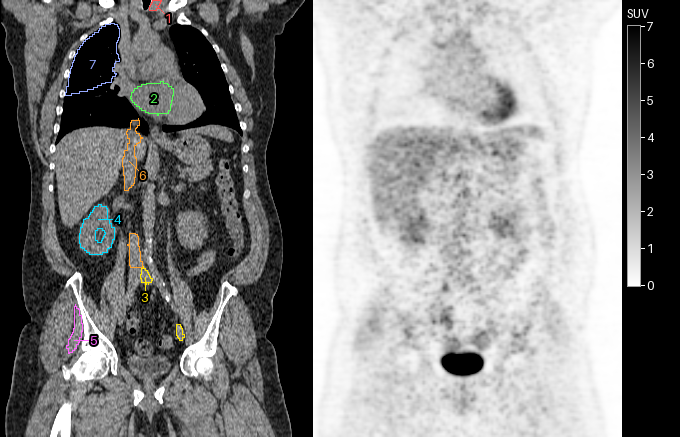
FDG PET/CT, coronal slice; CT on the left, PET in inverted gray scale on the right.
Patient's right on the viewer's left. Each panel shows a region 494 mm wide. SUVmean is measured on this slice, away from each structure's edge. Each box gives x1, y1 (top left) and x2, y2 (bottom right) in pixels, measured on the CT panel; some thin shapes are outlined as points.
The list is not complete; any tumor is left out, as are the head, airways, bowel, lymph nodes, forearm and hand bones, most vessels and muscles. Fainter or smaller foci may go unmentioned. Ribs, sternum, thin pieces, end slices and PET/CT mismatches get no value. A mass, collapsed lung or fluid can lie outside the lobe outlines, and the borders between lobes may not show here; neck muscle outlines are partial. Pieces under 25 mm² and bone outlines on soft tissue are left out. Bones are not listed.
The plane lies in the middle of the trunk.
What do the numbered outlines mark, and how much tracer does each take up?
1: left thyroid lobe, SUVmean 1.3
2: left atrium, SUVmean 1.9
3: left iliac or femoral vein
4: right kidney, SUVmean 2.4
5: right gluteus minimus, SUVmean 1.0
6: inferior vena cava, SUVmean 2.2
7: right upper lobe, SUVmean 0.7
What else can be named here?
Left adrenal gland: x1=171 y1=182 x2=182 y2=190
Urinary bladder: x1=127 y1=354 x2=169 y2=376; peak above SUV 7, the top of the scale
Left kidney: x1=177 y1=210 x2=205 y2=247; SUVmean 2.7
Liver: x1=55 y1=128 x2=128 y2=226 and x1=135 y1=139 x2=145 y2=160 and x1=181 y1=129 x2=195 y2=134; SUVmean 2.6
Left lower lobe: outline 202,116 236,118 241,134 234,128 218,125 217,123 208,123 200,127 181,128 180,130 163,130 162,128 163,126 172,126 173,128 174,126 187,126; SUVmean 0.5
Right lower lobe: x1=56 y1=98 x2=136 y2=142 and x1=141 y1=122 x2=147 y2=134; SUVmean 0.6
Right middle lobe: x1=63 y1=83 x2=122 y2=108; SUVmean 0.8
Left upper lobe: x1=169 y1=24 x2=235 y2=117; SUVmean 0.7
Pancreas: x1=181 y1=161 x2=212 y2=181; SUVmean 2.0
Stomach: x1=157 y1=133 x2=210 y2=164; SUVmean 2.6
Right thyroid lobe: x1=131 y1=0 x2=141 y2=8; SUVmean 1.7
Myocardium: outline 178,83 189,83 195,86 205,103 205,110 201,117 184,125 169,123 166,119 167,116 187,116 193,113 196,108 196,103 190,93 184,89 174,89 174,86; SUVmean 3.8
Left ventricle: x1=168 y1=90 x2=195 y2=115; SUVmean 3.1
Aorta: x1=143 y1=184 x2=154 y2=258 and x1=134 y1=32 x2=157 y2=55; SUVmean 2.3
Left iliac artery: outline 149,261 153,261 160,277 163,279 170,294 170,299 175,306 175,312 152,277; SUVmean 2.1
Right iliac vein: outline 134,268 138,270 139,275 130,299 126,304 123,322 120,325 118,323 118,315 123,305 124,296 127,293 129,272; SUVmean 2.0
Portal and splenic vein: x1=178 y1=173 x2=184 y2=177
Pulmonary artery: x1=136 y1=49 x2=172 y2=76; SUVmean 2.0
Left gluteus medius: x1=229 y1=296 x2=252 y2=350; SUVmean 1.4
Right gluteus medius: x1=39 y1=289 x2=72 y2=361; SUVmean 1.6
Left gluteus minimus: x1=219 y1=309 x2=236 y2=357; SUVmean 0.8
Left iliopsoas: x1=171 y1=274 x2=220 y2=344 and x1=214 y1=364 x2=227 y2=398; SUVmean 1.1
Right iliopsoas: outline 121,238 123,240 122,299 112,324 111,335 105,337 84,307 82,296 84,294 96,306 100,305 105,281 115,267 117,249 and x1=75 y1=388 x2=81 y2=398; SUVmean 1.1
On PET there is increased uptake at x1=191 y1=221 x2=194 y2=224, in or next to the left kidney (peak SUV 4.4 in this picture). Increased uptake in or close to the right kidney lies at x1=99 y1=236 x2=104 y2=241 and x1=107 y1=216 x2=109 y2=220; highest among them: peak SUV 4.8 in this picture.
Further areas of uptake in the abdomen or pelvis: x1=128 y1=315 x2=136 y2=322; peak SUV 4.9 in this picture.